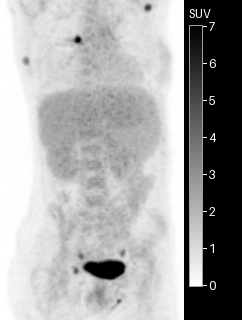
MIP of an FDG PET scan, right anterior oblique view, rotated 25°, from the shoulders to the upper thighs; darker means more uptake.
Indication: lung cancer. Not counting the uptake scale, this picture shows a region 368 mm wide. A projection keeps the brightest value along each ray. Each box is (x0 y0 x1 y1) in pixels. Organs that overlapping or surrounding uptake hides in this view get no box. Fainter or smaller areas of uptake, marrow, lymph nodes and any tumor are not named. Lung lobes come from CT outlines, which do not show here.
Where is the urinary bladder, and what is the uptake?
At (81 257 127 281); peak above SUV 7, the top of the scale.
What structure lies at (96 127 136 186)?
Left kidney, peak SUV 3.1 in this picture.
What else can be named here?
Right kidney: (45 133 84 189); peak SUV 3.1 in this picture
Liver: (37 87 148 158); projected value about SUV 2.5
There is a focus of increased uptake in the right lung field, in or next to the right upper lobe (peak above SUV 7, the top of the scale), at (71 35 83 45). A focus of increased uptake lies at the level of the lower neck or upper chest, 15 cm left of the midline, at (144 4 151 12); peak SUV 5.7 in this picture.